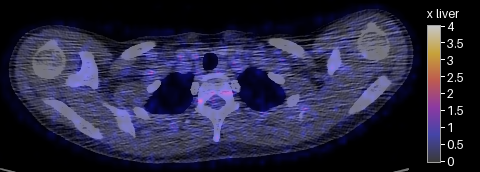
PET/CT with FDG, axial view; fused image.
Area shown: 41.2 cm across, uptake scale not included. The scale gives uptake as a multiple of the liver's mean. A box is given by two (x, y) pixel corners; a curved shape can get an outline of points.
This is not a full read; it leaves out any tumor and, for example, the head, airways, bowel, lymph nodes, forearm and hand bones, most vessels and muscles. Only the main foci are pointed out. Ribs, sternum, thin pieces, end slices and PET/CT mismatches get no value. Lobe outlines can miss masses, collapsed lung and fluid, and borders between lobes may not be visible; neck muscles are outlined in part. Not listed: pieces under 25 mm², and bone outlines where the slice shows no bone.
Lower neck and top of the chest.
| Structure | Location | Uptake |
|---|---|---|
| left upper lobe | (240, 71)-(281, 108) | - |
| right upper lobe | (149, 75)-(188, 113) | mean uptake 0.2 times the liver's |
| left deep back muscles | (224, 112)-(252, 138) | mean uptake 0.4 times the liver's |
| right deep back muscles | (181, 115)-(212, 140) | mean uptake 0.4 times the liver's |
| left clavicle | (269, 38)-(305, 57) | - |
| right clavicle | (121, 42)-(154, 60) | - |
| left humerus | (356, 22)-(390, 64) | mean uptake 0.1 times the liver's |
| right humerus | (31, 39)-(66, 82) | mean uptake 0.1 times the liver's |
| left scapula | outline (382, 73) (389, 81) (388, 85) (363, 108) (350, 113) (354, 103) and (327, 45)-(360, 76) | mean uptake 0.5 times the liver's |
| right scapula | (63, 50)-(97, 89) and outline (43, 97) (58, 100) (70, 107) (98, 129) (102, 137) (96, 138) (82, 131) (46, 104) and (117, 112)-(133, 132) | mean uptake 0.5 times the liver's |
| vertebrae (parts of two levels) | (201, 73)-(227, 80) and outline (219, 82) (226, 82) (232, 97) (240, 103) (238, 108) (224, 116) (215, 140) (213, 121) (195, 109) (201, 85) | mean uptake 0.9 times the liver's |
| right ribs | (147, 81)-(160, 91) and (191, 83)-(197, 93) and (135, 107)-(149, 118) | - |
| left ribs | (268, 73)-(283, 83) and (232, 81)-(239, 90) and (287, 95)-(297, 106) | - |